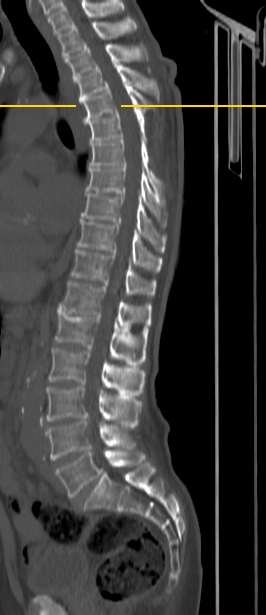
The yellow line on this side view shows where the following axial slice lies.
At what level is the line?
The line runs through the body of T5.
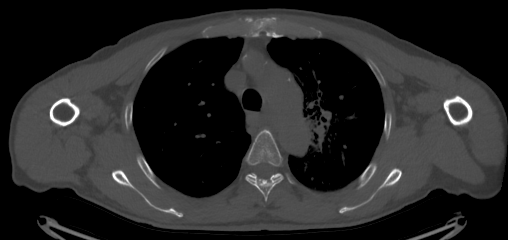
Transverse CT slice, bone window.
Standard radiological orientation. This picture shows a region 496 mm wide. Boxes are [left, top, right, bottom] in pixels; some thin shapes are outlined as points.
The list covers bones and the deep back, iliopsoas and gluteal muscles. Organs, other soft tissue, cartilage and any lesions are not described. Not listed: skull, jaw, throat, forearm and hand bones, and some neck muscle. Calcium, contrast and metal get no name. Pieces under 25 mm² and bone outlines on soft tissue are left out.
T5: [246, 129, 281, 165] and outline 249,174 253,174 257,180 267,182 279,175 282,179 271,188 265,199 263,194 246,180 245,178. Part of T6 at [270, 174, 278, 179]. Left rib 3 at [368, 60, 385, 86]. Left rib 4 at [384, 114, 390, 139]. The left rib 5 is at [357, 165, 375, 188]. Right rib 3 at [144, 49, 164, 73]. Right rib 4 at [125, 104, 132, 130]. The right rib 5 is at [138, 157, 159, 188]. The sternum is at [243, 18, 282, 37]. Left humerus at [443, 95, 472, 125]. Right humerus: [49, 97, 79, 126]. Left scapula at outline 393,168 398,168 401,171 399,179 394,184 381,188 368,201 353,209 339,211 344,206 351,207 366,201. Right scapula: outline 116,169 122,170 133,186 151,203 160,208 173,208 180,212 181,216 153,207 137,191 115,181 112,172. Left paraspinal muscles at [270, 185, 298, 209]. Right paraspinal muscles at [230, 185, 260, 210].